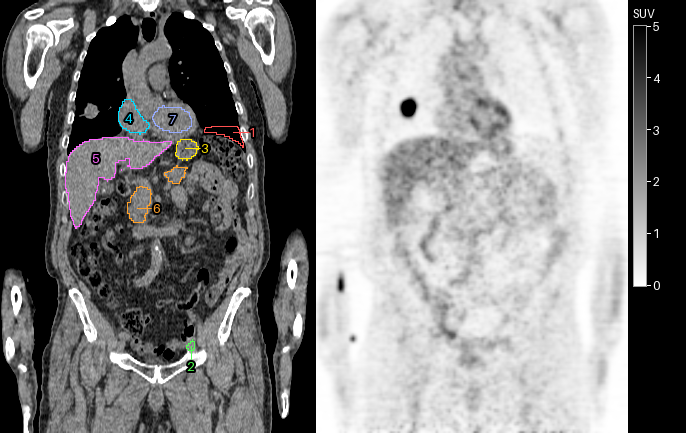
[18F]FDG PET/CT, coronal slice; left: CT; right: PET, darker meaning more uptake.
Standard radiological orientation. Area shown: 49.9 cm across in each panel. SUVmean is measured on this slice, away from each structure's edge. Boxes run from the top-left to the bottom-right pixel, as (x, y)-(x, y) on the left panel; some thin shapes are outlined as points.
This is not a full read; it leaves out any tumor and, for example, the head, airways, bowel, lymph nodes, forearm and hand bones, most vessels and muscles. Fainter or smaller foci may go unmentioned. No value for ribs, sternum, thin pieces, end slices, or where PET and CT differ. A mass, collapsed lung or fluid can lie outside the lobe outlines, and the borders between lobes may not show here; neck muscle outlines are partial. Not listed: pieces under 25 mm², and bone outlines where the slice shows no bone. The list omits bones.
The plane lies in the middle of the trunk.
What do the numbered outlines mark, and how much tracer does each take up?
1: left lower lobe, SUVmean 0.2, well below the liver
2: left external iliac or femoral vein
3: stomach, SUVmean 1.8, below the liver
4: right atrium, SUVmean 1.4, below the liver
5: liver, SUVmean 2.2
6: pancreas, SUVmean 1.4, below the liver
7: left ventricle, SUVmean 2.1, similar to the liver
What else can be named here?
Urinary bladder: (146, 358)-(154, 363)
Gallbladder: (97, 182)-(107, 192)
Right lower lobe: (68, 120)-(119, 153); SUVmean 0.3, well below the liver
Right middle lobe: (74, 96)-(125, 126); SUVmean 0.4, well below the liver
Left upper lobe: (164, 13)-(237, 128); SUVmean 0.4, well below the liver
Right upper lobe: (75, 15)-(138, 100); SUVmean 0.4, well below the liver
Myocardium: outline (169, 101) (182, 101) (193, 109) (198, 120) (198, 126) (193, 132) (177, 138) (160, 136) (155, 132) (152, 126) (153, 122) (159, 129) (169, 133) (181, 133) (192, 126) (190, 112) (181, 106) (165, 106); SUVmean 2.1, similar to the liver
Aorta: (131, 43)-(171, 113) and (150, 234)-(161, 261); SUVmean 1.5, below the liver
Right iliac artery: (134, 262)-(158, 286) and (118, 332)-(128, 338); SUVmean 1.6, below the liver
Right external iliac or femoral vein: (117, 337)-(126, 350)
Inferior vena cava: (127, 133)-(142, 140)
Portal and splenic vein: (136, 178)-(150, 188) and (164, 182)-(170, 188) and (119, 161)-(123, 164)
Pulmonary artery: (147, 66)-(165, 89); SUVmean 1.7, below the liver
Left gluteus medius: (243, 324)-(254, 346); SUVmean 0.6
Left gluteus minimus: (232, 304)-(246, 351); SUVmean 0.6
Right gluteus minimus: (69, 304)-(79, 338); SUVmean 0.6
Left iliopsoas: (197, 294)-(231, 389); SUVmean 0.7
Right iliopsoas: (87, 302)-(115, 350) and (80, 366)-(100, 389); SUVmean 0.7
There is a focus of increased uptake in the right lung field, in or next to the right middle lobe (peak above SUV 5, the top of the scale), at (84, 97)-(100, 117). A focus of increased uptake lies in or next to an elbow, forearm or hand, at (23, 279)-(25, 290); peak above SUV 5, the top of the scale.